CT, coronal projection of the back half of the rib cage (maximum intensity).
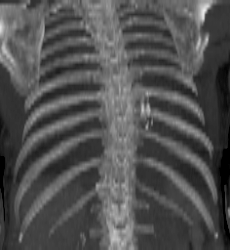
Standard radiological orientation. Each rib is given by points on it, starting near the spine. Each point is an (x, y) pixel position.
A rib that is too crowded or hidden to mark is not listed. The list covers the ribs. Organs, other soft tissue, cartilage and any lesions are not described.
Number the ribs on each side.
Right rib 4: (76, 24) (57, 30)
Right rib 5: (80, 41) (60, 45) (41, 55)
Right rib 6: (83, 57) (63, 62) (43, 70)
Right rib 7: (86, 76) (66, 78) (46, 87)
Right rib 8: (90, 97) (69, 100) (49, 107)
Right rib 9: (91, 114) (71, 122) (50, 130)
Right rib 10: (92, 133) (70, 143) (48, 157)
Right rib 11: (90, 164) (68, 176) (46, 194)
Right rib 12: (88, 196) (67, 213)
Left rib 2: (124, 1)
Left rib 3: (129, 12)
Left rib 4: (133, 20) (155, 23)
Left rib 5: (137, 36) (158, 37)
Left rib 6: (140, 51) (161, 53)
Left rib 7: (143, 69) (165, 71) (187, 83)
Left rib 8: (147, 91) (168, 95) (190, 104)
Left rib 9: (149, 112) (171, 121) (192, 130)
Left rib 10: (150, 135) (170, 145) (190, 157)
Left rib 11: (148, 162) (168, 172) (188, 190)
Left rib 12: (146, 189) (167, 202)